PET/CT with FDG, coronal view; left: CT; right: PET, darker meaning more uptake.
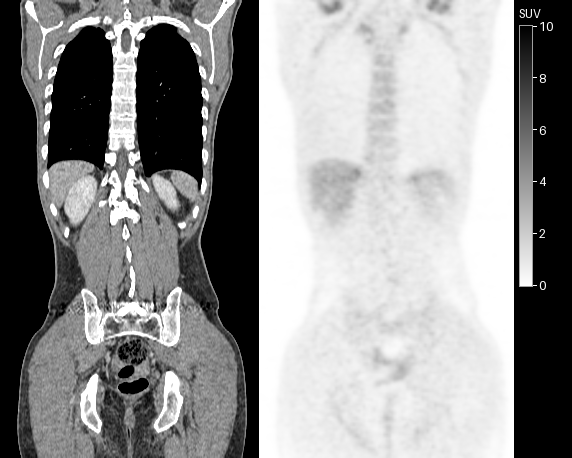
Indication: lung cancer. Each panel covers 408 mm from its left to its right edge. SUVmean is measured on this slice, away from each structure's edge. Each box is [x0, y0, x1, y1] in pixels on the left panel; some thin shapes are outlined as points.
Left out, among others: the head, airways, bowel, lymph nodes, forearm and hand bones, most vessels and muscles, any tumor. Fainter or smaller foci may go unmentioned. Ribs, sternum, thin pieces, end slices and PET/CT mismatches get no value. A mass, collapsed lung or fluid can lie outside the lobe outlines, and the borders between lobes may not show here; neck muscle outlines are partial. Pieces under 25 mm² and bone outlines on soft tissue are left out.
The plane lies in the back part of the trunk.
Left kidney, [153, 175, 176, 205], SUVmean 2.1, below the liver. Right kidney, [64, 175, 95, 220], SUVmean 2.7, similar to the liver. The liver is at [49, 161, 93, 205], SUVmean 2.7. The left lower lobe is at [137, 53, 201, 181], SUVmean 0.6, well below the liver. The right lower lobe is at [48, 62, 112, 168], SUVmean 0.8, well below the liver. The left upper lobe is at [139, 24, 196, 68], SUVmean 0.6, well below the liver. The right upper lobe is at [56, 28, 110, 76], SUVmean 0.7, well below the liver. Spleen [172, 173, 196, 198]: SUVmean 1.9, below the liver. The left deep back muscles are at [130, 197, 175, 301] and [130, 0, 152, 22], SUVmean 0.9. Right deep back muscles [78, 210, 128, 303] and [100, 0, 123, 23]: SUVmean 0.8. Left gluteus maximus, [182, 327, 234, 457], SUVmean 0.8. Right gluteus maximus [29, 317, 80, 457]: SUVmean 0.7. The left gluteus medius is at [180, 293, 203, 352], SUVmean 0.9. The right gluteus medius is at [64, 295, 83, 344], SUVmean 0.8. Left hip bone [155, 372, 182, 431]: SUVmean 1.1. Left ilium [161, 287, 180, 344]: SUVmean 1.4. The right ilium is at [81, 289, 101, 342], SUVmean 1.3. The right ischium is at [80, 375, 100, 433], SUVmean 1.0. Sacrum, [100, 302, 161, 342], SUVmean 1.4. Left scapula outline 223,0 233,1 211,28 213,72 210,82 209,77 212,72 210,38 207,30 202,25 198,25 196,21 201,24 210,23 215,18: SUVmean 0.8. Right scapula: outline 27,0 30,0 35,16 41,26 43,26 44,28 49,28 50,26 51,28 52,26 56,26 59,23 60,24 59,27 51,29 44,36 39,60 39,67 41,69 39,78 39,54 42,44 42,32 39,24 30,16 28,11 26,10 25,6. The vertebrae (parts of 17 levels) are at [124, 0, 127, 3] and [124, 11, 129, 20] and [104, 17, 110, 23] and [114, 17, 149, 31] and [115, 32, 121, 50] and [129, 32, 137, 50] and [114, 53, 135, 68] and [113, 69, 135, 85] and [111, 84, 135, 98] and [111, 99, 135, 115] and [109, 116, 134, 132] and [109, 135, 133, 149] and [128, 152, 133, 164] and [109, 154, 115, 164] and [108, 169, 122, 198] and [124, 169, 138, 198] and [108, 190, 116, 205] and [133, 190, 138, 204] and [99, 201, 103, 205] and [113, 201, 133, 217] and [111, 210, 114, 222] and [134, 212, 138, 220] and [123, 225, 128, 239] and [127, 246, 130, 262] and [130, 267, 134, 281] and [129, 282, 134, 297], SUVmean 2.1. Right ribs: outline 88,17 97,19 97,22 88,23 87,25 80,25 79,27 76,27 75,29 72,29 70,31 70,28 73,24 78,23 83,19 87,19 and [106, 32, 113, 38] and [54, 45, 64, 57] and [112, 47, 115, 57] and [48, 68, 56, 78] and [45, 84, 52, 97] and [45, 103, 50, 113] and [45, 122, 49, 134] and [42, 145, 47, 157] and [105, 154, 108, 162] and [43, 171, 47, 187] and [102, 175, 107, 185] and [50, 203, 56, 213] and [65, 227, 68, 236]. The left ribs are at outline 153,17 168,17 169,19 175,19 186,26 187,31 173,23 153,23 151,22 and [136, 34, 143, 40] and [190, 43, 199, 55] and [134, 47, 137, 55] and [198, 66, 204, 78] and [201, 88, 206, 98] and [201, 107, 206, 119] and [202, 126, 206, 138] and [202, 148, 206, 160] and [135, 152, 138, 160] and [201, 178, 204, 190] and [140, 180, 148, 192] and [192, 205, 197, 215] and [177, 221, 184, 226].
Focal uptake in the lower neck, right of the midline, at [65, 2, 80, 12]: peak SUV 5.0 in this picture. Focal uptake in the lower neck, left of the midline, at [170, 0, 178, 8]: peak SUV 4.6 in this picture. There is a focus of increased uptake in the lower neck, left of the midline (peak SUV 4.3 in this picture), at [183, 6, 187, 8].